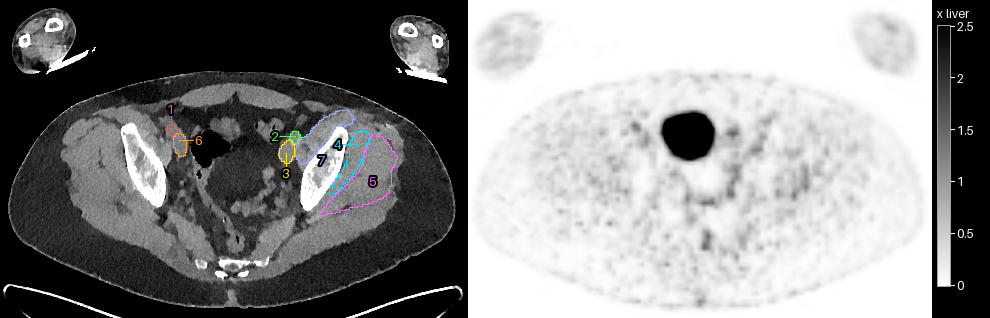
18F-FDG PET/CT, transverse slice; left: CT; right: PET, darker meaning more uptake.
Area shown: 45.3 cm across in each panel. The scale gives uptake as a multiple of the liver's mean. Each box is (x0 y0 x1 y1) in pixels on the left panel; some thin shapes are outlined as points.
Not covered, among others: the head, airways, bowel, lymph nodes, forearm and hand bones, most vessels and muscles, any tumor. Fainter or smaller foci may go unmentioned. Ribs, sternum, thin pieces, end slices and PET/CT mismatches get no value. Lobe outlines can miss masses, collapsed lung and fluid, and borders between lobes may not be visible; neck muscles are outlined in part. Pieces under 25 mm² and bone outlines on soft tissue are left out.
The slice passes through the pelvis.
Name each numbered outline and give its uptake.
1: right external iliac artery
2: left external iliac artery
3: left external iliac vein, about 0.9 x liver
4: left gluteus minimus, about 0.5 x liver
5: left gluteus medius, about 0.3 x liver
6: right external iliac vein, about 0.7 x liver
7: left iliopsoas muscle, about 0.2 x liver
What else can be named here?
Left gluteus maximus: outline 381,202 386,204 386,213 377,226 323,247 288,270 275,272 272,269 272,262 298,234 323,220 342,217 358,208; about 0.2 x liver
Right gluteus maximus: outline 81,194 109,205 125,216 146,220 171,234 191,257 195,272 181,272 152,250 93,226 76,207 75,197; about 0.2 x liver
Right gluteus medius: (65 136 120 203); about 0.3 x liver
Right gluteus minimus: outline 105,127 114,128 117,134 121,163 140,198 125,190 102,161 101,131; about 0.4 x liver
Right iliopsoas muscle: (118 110 169 161); about 0.3 x liver
Left iliac bone: (300 126 347 209); about 0.5 x liver
Right iliac bone: (121 123 164 206); about 0.5 x liver
Sacrum: (214 259 247 278) and (196 259 207 267) and (256 259 267 266); about 0.3 x liver
Further areas of uptake in the abdomen or pelvis: (194 112 245 159); peak above the display maximum of 2.5 x liver.